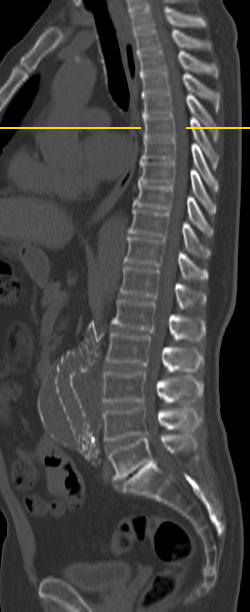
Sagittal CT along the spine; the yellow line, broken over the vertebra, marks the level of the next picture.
Level: T6.
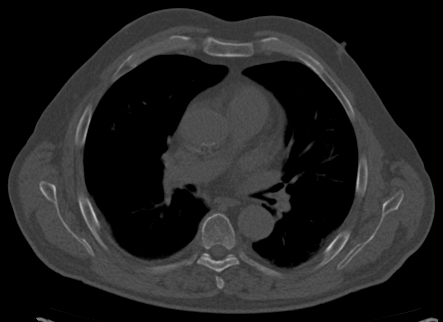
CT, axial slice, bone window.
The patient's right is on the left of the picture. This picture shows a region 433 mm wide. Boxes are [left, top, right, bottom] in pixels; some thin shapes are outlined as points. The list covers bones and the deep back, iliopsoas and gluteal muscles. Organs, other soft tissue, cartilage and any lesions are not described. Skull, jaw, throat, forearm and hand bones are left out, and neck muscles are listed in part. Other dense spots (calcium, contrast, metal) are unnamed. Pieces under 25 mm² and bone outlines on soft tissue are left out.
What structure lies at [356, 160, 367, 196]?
Left 5th rib.
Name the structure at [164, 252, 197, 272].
Right 7th rib.
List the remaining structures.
Right scapula: outline 41,181 55,186 60,216 72,232 87,242 92,252 89,252 63,224 54,203 40,190
Left 6th rib: outline 342,232 347,232 349,236 341,250 332,259 316,268 325,257 323,253 325,249
Right 4th rib: outline 139,50 143,50 143,59 129,67 127,71 122,71 116,79 113,72 119,68 121,61
Right 6th rib: outline 80,197 87,198 90,203 99,224 99,239 107,250 100,245 89,229 80,209
Right deep back muscles: [170, 267, 212, 291]
Right 5th rib: [76, 106, 90, 146]
Part of T5: [215, 275, 222, 288]
Left 7th rib: [239, 249, 282, 277]
Left scapula: outline 399,191 403,196 398,207 384,216 372,238 348,262 339,267 347,254 374,232 382,216 383,204
T6 vertebra: [201, 214, 234, 250] and [197, 255, 239, 271]
Left deep back muscles: [225, 269, 265, 291]
Left 4th rib: outline 297,50 320,63 349,101 353,120 327,83 309,65 303,64
Sternum: [205, 37, 253, 56]